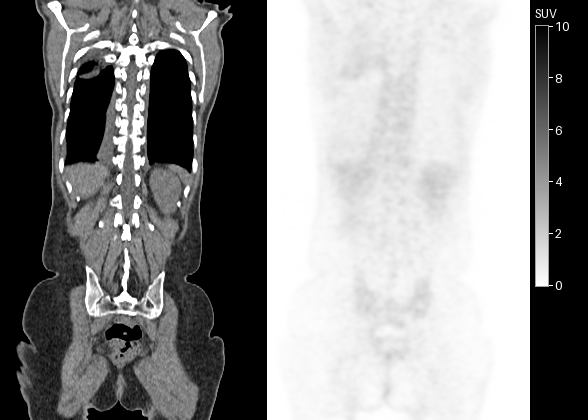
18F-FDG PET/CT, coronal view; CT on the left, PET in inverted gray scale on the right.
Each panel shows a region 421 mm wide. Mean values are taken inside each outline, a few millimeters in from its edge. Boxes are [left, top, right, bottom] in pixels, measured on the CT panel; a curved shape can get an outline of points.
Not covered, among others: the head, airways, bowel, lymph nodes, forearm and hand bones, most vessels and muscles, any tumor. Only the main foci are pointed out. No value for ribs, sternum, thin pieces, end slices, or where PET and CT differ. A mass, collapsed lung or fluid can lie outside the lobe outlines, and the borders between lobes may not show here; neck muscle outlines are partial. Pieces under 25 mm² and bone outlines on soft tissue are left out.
The plane lies in the back part of the trunk.
| Structure | Location | Uptake |
|---|---|---|
| left kidney | [150, 169, 180, 207] | SUVmean 1.8 |
| liver | [71, 165, 103, 194] | SUVmean 1.7 |
| left lower lobe | [148, 51, 192, 170] | SUVmean 0.6 |
| right lower lobe | [66, 67, 112, 162] | SUVmean 0.7 |
| right upper lobe | [78, 58, 105, 76] | - |
| spleen | [169, 165, 187, 181] | - |
| left deep back muscles | [129, 225, 166, 293] and [137, 7, 156, 44] | SUVmean 0.6 |
| right deep back muscles | [83, 217, 122, 293] and [111, 9, 131, 44] | SUVmean 0.6 |
| left gluteus maximus | [134, 296, 192, 419] | SUVmean 0.5 |
| right gluteus maximus | [61, 285, 105, 413] | SUVmean 0.5 |
| left ilium | [146, 272, 164, 316] | SUVmean 1.4 |
| right ilium | [85, 266, 103, 314] | SUVmean 1.3 |
| sacrum | [95, 281, 152, 318] | SUVmean 1.3 |
| left scapula | outline 209,11 214,11 215,16 200,30 197,36 202,49 204,64 202,100 200,100 198,96 203,81 200,47 196,44 192,32 180,31 177,24 184,30 199,30 | - |
| right scapula | outline 54,0 58,2 62,18 68,28 73,30 86,24 84,31 77,31 76,29 70,34 69,44 64,56 61,95 62,58 67,32 48,6 49,2 | SUVmean 0.9 |
| vertebrae (parts of 16 levels) | [132, 9, 135, 18] and [132, 26, 135, 31] and [129, 34, 136, 44] and [111, 41, 119, 50] and [120, 43, 153, 59] and [116, 58, 129, 66] and [135, 58, 147, 66] and [120, 67, 125, 80] and [137, 69, 141, 80] and [122, 88, 125, 96] and [136, 90, 139, 100] and [122, 105, 125, 115] and [134, 105, 139, 117] and [120, 120, 126, 134] and [132, 120, 140, 134] and [118, 137, 125, 149] and [134, 137, 139, 151] and [117, 154, 122, 166] and [134, 156, 140, 168] and [116, 174, 120, 183] and [135, 174, 139, 185] and [109, 195, 121, 207] and [134, 195, 141, 207] and [113, 214, 117, 226] and [134, 214, 138, 226] and [118, 216, 121, 222] and [99, 221, 102, 226] and [122, 223, 129, 239] and [150, 225, 152, 228] and [124, 249, 129, 265] and [123, 266, 128, 276] | SUVmean 1.2 |
| right ribs | [85, 32, 98, 40] and outline 101,41 110,41 111,48 109,48 108,46 104,46 103,48 98,48 97,46 92,46 91,48 88,48 82,55 80,55 74,61 74,58 77,52 80,51 81,49 84,49 85,47 91,47 92,45 95,45 96,43 100,43 and [106, 54, 116, 61] and [69, 67, 76, 81] and [114, 67, 119, 78] and [116, 82, 120, 93] and [67, 88, 72, 102] and [115, 97, 120, 110] and [65, 109, 69, 121] and [115, 116, 119, 126] and [60, 129, 64, 141] and [113, 137, 116, 143] and [59, 157, 62, 171] and [112, 157, 115, 164] and [67, 180, 70, 190] and [77, 195, 79, 200] | - |
| left ribs | [171, 36, 181, 42] and [152, 41, 170, 50] and [178, 49, 190, 63] and [146, 56, 153, 65] and [143, 67, 148, 80] and [188, 71, 194, 83] and [140, 84, 144, 95] and [191, 90, 194, 102] and [140, 101, 143, 110] and [192, 112, 194, 123] and [140, 118, 142, 126] and [193, 135, 195, 141] and [142, 139, 144, 143] and [192, 157, 195, 171] and [142, 157, 143, 164] and [184, 186, 188, 196] | - |